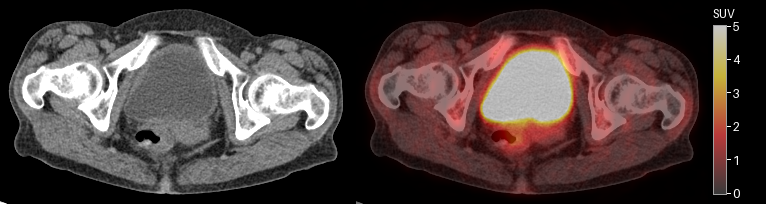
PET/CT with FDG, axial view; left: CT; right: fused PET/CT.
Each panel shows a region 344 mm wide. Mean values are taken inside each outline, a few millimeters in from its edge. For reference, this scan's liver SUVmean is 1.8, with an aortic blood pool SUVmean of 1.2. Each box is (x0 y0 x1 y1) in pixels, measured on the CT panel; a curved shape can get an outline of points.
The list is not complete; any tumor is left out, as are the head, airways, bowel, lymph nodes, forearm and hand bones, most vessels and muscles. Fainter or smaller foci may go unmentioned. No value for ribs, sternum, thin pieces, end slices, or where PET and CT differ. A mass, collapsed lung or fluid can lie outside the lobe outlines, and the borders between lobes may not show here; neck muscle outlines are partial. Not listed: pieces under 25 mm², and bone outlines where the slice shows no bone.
Pelvis.
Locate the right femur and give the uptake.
At (22 61 102 108); SUVmean 0.5.
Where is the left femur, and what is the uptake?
At (248 73 328 129); SUVmean 0.5.
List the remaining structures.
Left acetabulum, superior pubic ramus and ischium: outline 197,39 212,40 216,50 244,73 247,79 241,88 241,96 267,114 269,122 246,138 236,136 233,77 229,72 217,75 207,66; SUVmean 1.2
Right iliopsoas: (71 39 98 56); SUVmean 0.7
Right femoral vein: (105 43 113 50)
Right gluteus maximus: outline 30,113 58,117 104,147 138,160 149,173 149,179 144,183 134,181 48,149 37,139; SUVmean 0.5
Urinary bladder: (126 43 217 115); peak above SUV 5, the top of the scale
Left gluteus maximus: (182 133 313 183); SUVmean 0.5
Left iliopsoas: (259 53 297 79); SUVmean 0.8
Right acetabulum, superior pubic ramus and ischium: outline 147,36 156,36 160,42 140,67 124,69 118,74 107,129 97,129 90,117 79,109 80,103 99,96 102,91 104,93 110,86 105,65 138,47; SUVmean 1.3
Right femoral artery: (100 39 107 47)
Left femoral artery: (256 48 260 53)
Left femoral vein: (241 51 253 61)